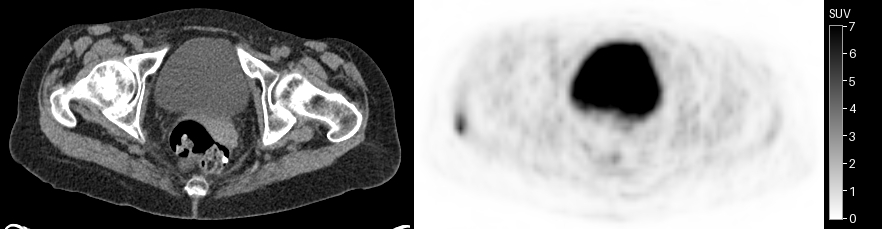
PET/CT with FDG, axial view; CT on the left, PET in inverted gray scale on the right.
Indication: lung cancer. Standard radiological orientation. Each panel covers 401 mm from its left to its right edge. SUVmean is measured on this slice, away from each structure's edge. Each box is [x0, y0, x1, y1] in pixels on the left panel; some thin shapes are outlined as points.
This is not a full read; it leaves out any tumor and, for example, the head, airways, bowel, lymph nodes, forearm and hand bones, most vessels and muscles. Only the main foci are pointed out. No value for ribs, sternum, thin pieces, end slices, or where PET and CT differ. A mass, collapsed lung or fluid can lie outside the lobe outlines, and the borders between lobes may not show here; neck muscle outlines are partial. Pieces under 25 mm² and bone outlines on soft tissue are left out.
Pelvis.
Anatomy and uptake:
- Urinary bladder: [156, 38, 246, 115]; peak above SUV 7, the top of the scale
- Left femoral artery: [281, 46, 290, 57]
- Right femoral artery: [123, 35, 133, 40]
- Left femoral vein: [271, 47, 280, 59]
- Right femoral vein: [132, 38, 142, 48]
- Left gluteus maximus: [221, 146, 342, 194]; SUVmean 0.8
- Right gluteus maximus: outline 46,121 89,140 116,147 156,167 170,180 170,191 102,163 61,151 44,131; SUVmean 0.9 outside the focus
- Left iliopsoas: [298, 58, 328, 85]; SUVmean 0.9
- Right iliopsoas: [91, 40, 122, 54]; SUVmean 1.1
- Left acetabulum, superior pubic ramus and ischium: outline 236,46 277,72 272,98 294,112 294,125 271,144 262,142 265,123 261,82 245,73; SUVmean 1.4
- Right hip bone around the acetabulum: outline 163,48 168,48 157,67 146,75 137,120 142,139 136,139 107,119 103,111 107,106 125,102 135,88 124,59; SUVmean 1.3
- Coccyx or lowest sacrum: [186, 177, 206, 194]; SUVmean 0.5
- Left femur: [276, 73, 362, 141]; SUVmean 0.8
- Right femur: [50, 60, 135, 126]; SUVmean 0.8
A focus of increased uptake lies in the right gluteus maximus, at [44, 118, 49, 131]; peak SUV 5.7 in this picture.